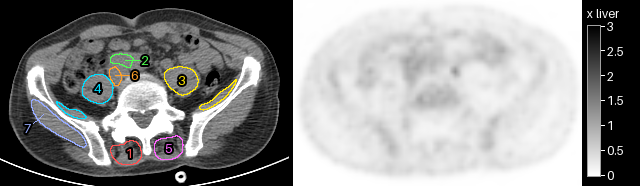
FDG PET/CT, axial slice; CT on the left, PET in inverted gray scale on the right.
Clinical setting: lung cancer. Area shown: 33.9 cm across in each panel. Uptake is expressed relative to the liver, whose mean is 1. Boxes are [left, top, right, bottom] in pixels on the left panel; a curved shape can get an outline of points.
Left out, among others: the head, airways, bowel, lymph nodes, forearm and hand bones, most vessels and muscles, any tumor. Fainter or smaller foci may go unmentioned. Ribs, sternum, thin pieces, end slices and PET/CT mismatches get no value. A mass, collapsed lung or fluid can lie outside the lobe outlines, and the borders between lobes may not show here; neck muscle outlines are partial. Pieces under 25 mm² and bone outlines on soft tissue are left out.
The slice passes through the pelvis.
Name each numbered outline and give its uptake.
1: right deep back muscles, mean uptake 0.4 times the liver's
2: right common iliac artery
3: left psoas and iliacus, mean uptake 0.2 times the liver's
4: right psoas and iliacus, mean uptake 0.3 times the liver's
5: left deep back muscles, mean uptake 0.4 times the liver's
6: right common iliac vein
7: right gluteus medius, mean uptake 0.3 times the liver's
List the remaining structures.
Right gluteus maximus: [66, 147, 86, 161]
Left gluteus medius: [204, 87, 254, 140]; mean uptake 0.3 times the liver's
Left ilium: outline 248,57 259,64 256,83 243,89 205,124 200,137 201,147 194,155 187,155 186,144 193,117 217,106 232,92; mean uptake 0.6 times the liver's
Right ilium: outline 34,67 42,68 45,89 62,112 73,119 94,124 106,151 108,164 97,164 89,155 89,144 83,133 30,91 27,76; mean uptake 0.6 times the liver's
Sacrum: [116, 120, 130, 133] and [158, 117, 169, 127]
Vertebra: [106, 84, 184, 123] and outline 154,119 165,130 149,138 150,152 146,154 139,137 124,133 132,122 143,130; mean uptake 0.7 times the liver's